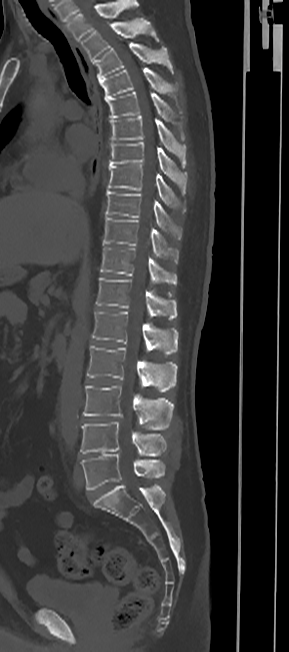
CT, side view through the middle of the spine, bone window.
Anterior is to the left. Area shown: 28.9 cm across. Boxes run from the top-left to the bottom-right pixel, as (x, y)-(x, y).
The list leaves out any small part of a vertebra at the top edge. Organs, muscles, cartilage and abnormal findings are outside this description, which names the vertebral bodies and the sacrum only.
Vertebral bodies, top to bottom:
C7: (56, 0)-(77, 17) (only partly shown)
T1: (67, 14)-(88, 36)
T2: (83, 30)-(105, 54)
T3: (98, 49)-(121, 73)
T4: (102, 71)-(132, 95)
T5: (109, 92)-(139, 113)
T6: (112, 116)-(143, 137)
T7: (112, 142)-(144, 161)
T8: (110, 165)-(143, 187)
T9: (107, 192)-(142, 215)
T10: (104, 218)-(139, 243)
T11: (102, 246)-(136, 272)
T12: (98, 278)-(131, 305)
L1: (94, 311)-(128, 339)
L2: (88, 347)-(125, 376)
L3: (85, 384)-(120, 413)
L4: (82, 421)-(119, 449)
L5: (83, 454)-(120, 487)
Sacrum and coccyx: (93, 484)-(185, 635)